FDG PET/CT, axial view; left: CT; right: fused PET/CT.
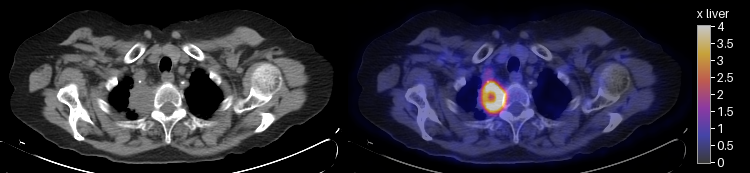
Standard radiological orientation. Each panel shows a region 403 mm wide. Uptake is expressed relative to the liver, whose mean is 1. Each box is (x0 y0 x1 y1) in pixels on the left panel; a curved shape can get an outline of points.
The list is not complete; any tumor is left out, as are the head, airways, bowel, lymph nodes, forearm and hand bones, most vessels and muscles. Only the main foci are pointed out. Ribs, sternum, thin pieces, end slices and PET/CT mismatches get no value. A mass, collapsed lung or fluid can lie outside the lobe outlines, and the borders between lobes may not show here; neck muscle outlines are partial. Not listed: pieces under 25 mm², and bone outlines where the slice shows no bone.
Level of the thoracic inlet.
Left upper lobe (186 71 221 115): mean uptake 0.3 times the liver's. The right upper lobe is at (110 78 129 110) and (127 111 134 118). Left thyroid lobe: (162 45 180 64). Right thyroid lobe at (149 46 162 61). Left deep back muscles, (172 122 192 141), mean uptake 0.5 times the liver's. Right deep back muscles, (141 122 163 140), mean uptake 0.6 times the liver's. The left clavicle is at (185 45 204 60). Right clavicle: (124 45 143 62). Left humerus (251 64 281 100): mean uptake 0.2 times the liver's. Left scapula (234 90 266 112) and (257 114 274 130): mean uptake 0.3 times the liver's. Right scapula, (58 86 90 139), mean uptake 0.5 times the liver's. Vertebrae (parts of three levels) at (160 84 171 89) and (154 89 180 108) and outline 179,111 182,111 184,115 172,126 170,140 166,142 163,125 152,114 158,115 160,113 170,116 and (185 120 194 129) and (143 121 151 127). Right ribs: (106 76 117 90) and (99 100 108 112) and (120 119 143 128). The left ribs are at (210 69 220 84) and (222 98 231 110) and (193 119 211 126).
Focal uptake in the chest, right of the midline, next to the spine and the right upper lobe, at (131 78 158 115): peak above 4 times the liver's mean, the top of the scale.